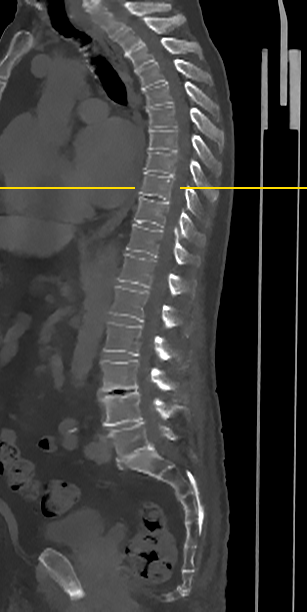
The yellow line on this side view shows where the following axial slice lies.
The line crosses the T9 vertebral body.
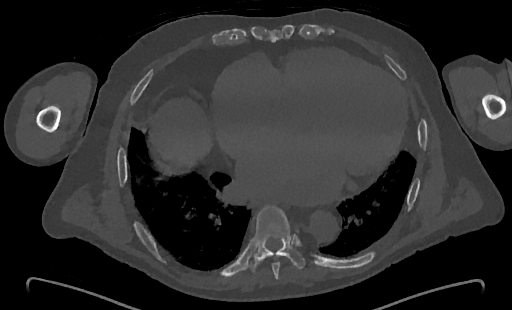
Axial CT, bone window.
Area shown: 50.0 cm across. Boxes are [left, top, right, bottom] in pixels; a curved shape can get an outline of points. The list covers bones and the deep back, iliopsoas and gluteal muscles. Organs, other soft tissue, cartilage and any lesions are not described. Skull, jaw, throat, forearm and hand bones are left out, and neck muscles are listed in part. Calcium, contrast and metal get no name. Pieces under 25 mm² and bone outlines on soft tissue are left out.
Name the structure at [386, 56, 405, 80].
Left rib 6.
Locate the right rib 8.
Outline 135,222 139,222 143,229 150,234 160,258 166,264 158,260 138,237 134,226.
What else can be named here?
T9: [251, 205, 305, 270]
Left humerus: [482, 93, 507, 119]
Right rib 7: [117, 148, 126, 186]
Left rib 9: [311, 253, 374, 268]
Part of T8: [272, 262, 279, 278]
Right paraspinal muscles: [232, 265, 271, 284]
Left rib 7: [418, 119, 427, 150]
Left paraspinal muscles: [280, 262, 325, 283]
Sternum: [265, 29, 281, 42]
Left rib 8: [406, 179, 419, 212]
Right rib 9: outline 252,241 254,241 255,248 244,269 225,277 221,271 248,249
Right humerus: [35, 104, 60, 132]
Right rib 6: [131, 70, 153, 104]